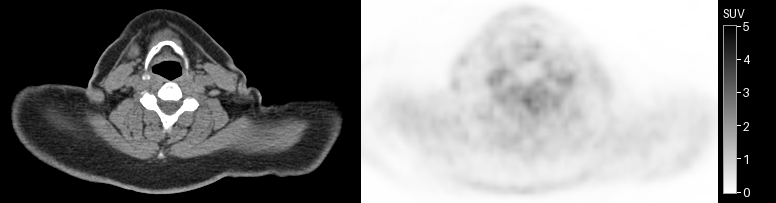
[18F]FDG PET/CT, axial slice; left: CT; right: PET, darker meaning more uptake.
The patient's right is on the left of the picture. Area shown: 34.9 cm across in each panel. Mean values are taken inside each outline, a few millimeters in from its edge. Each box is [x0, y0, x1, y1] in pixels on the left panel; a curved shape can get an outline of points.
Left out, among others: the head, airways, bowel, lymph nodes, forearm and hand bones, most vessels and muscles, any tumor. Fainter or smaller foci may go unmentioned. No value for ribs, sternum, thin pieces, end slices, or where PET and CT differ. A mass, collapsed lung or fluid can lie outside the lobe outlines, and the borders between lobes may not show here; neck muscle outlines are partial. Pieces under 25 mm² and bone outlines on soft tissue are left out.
The slice passes through the middle of the neck.
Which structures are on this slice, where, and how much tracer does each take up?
Cervical vertebrae (parts of two levels): [158, 82, 180, 100] and [141, 93, 155, 100] and outline 143,99 154,101 157,108 167,116 174,115 186,102 187,104 195,102 197,106 191,111 186,109 181,112 166,129 160,115 141,103 and [184, 99, 195, 103]; SUVmean 1.9